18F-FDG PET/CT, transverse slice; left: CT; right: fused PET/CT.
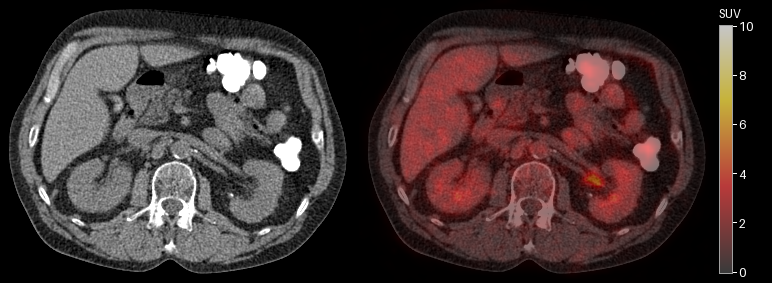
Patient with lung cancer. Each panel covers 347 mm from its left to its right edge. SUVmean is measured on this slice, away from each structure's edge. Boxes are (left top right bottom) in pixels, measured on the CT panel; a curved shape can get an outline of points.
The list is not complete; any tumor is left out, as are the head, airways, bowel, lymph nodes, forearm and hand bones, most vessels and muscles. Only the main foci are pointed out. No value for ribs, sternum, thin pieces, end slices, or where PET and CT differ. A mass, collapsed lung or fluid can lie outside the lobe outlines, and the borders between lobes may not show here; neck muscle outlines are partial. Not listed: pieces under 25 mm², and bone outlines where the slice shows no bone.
Abdominal level.
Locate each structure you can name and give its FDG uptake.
Outlined structures:
- Left kidney: (229 160 282 222); SUVmean 2.5, similar to the liver
- Right kidney: (66 159 130 211); SUVmean 2.5, similar to the liver
- Liver: outline 123,45 139,49 145,45 175,46 195,54 181,61 151,65 140,53 135,73 121,88 99,88 98,94 108,112 107,131 98,144 80,153 55,179 48,181 40,159 43,132 66,77 89,51; SUVmean 2.2
- Pancreas: (140 88 181 124); SUVmean 1.6, below the liver
- Aorta: (171 140 190 156); SUVmean 2.2, similar to the liver
- Inferior vena cava: (128 128 155 145); SUVmean 1.9, similar to the liver
- Left deep back muscles: (179 222 244 259); SUVmean 0.9
- Right deep back muscles: (92 222 164 259); SUVmean 0.8
- Left psoas: (200 177 210 207)
- Right psoas: (133 171 145 204); SUVmean 1.1
- Vertebrae (parts of two levels): (128 162 201 230) and (177 219 182 227) and (166 242 173 250); SUVmean 1.6
- Right ribs: (29 125 38 145) and (39 186 48 204) and (72 219 82 224)
- Left ribs: (313 131 322 145) and (297 199 307 215) and (260 228 269 233)
On PET there is increased uptake at (227 174 242 185), in or next to the left kidney (peak SUV 5.5 in this picture).